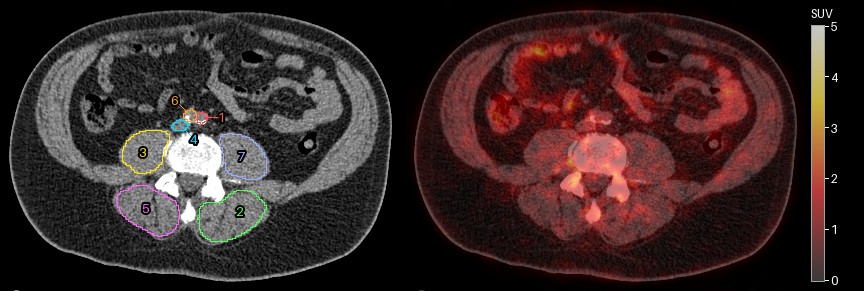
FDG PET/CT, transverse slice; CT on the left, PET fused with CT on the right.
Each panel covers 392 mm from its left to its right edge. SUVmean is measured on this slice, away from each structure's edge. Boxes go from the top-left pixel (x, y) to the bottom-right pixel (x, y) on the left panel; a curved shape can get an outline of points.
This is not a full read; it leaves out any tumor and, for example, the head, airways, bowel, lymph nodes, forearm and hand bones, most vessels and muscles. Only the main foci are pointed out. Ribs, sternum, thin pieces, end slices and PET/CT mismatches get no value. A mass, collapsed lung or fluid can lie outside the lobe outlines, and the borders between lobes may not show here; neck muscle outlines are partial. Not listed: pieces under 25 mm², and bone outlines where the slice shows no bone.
Abdomen.
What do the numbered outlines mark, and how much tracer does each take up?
1: left common iliac artery
2: left paraspinal muscles, mean SUV 0.9
3: right psoas muscle, mean SUV 1.1
4: IVC
5: right paraspinal muscles, mean SUV 0.7
6: right common iliac artery
7: left psoas muscle, mean SUV 0.9
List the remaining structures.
Vertebrae (parts of two levels): (156, 134) to (224, 201) and (162, 182) to (178, 195) and (202, 186) to (215, 196) and (182, 203) to (195, 221)